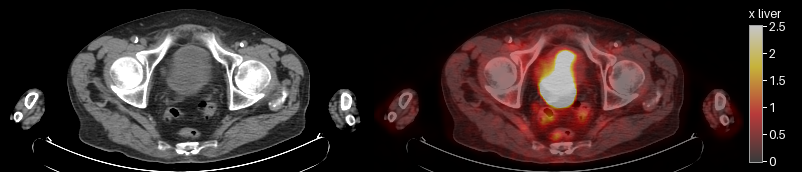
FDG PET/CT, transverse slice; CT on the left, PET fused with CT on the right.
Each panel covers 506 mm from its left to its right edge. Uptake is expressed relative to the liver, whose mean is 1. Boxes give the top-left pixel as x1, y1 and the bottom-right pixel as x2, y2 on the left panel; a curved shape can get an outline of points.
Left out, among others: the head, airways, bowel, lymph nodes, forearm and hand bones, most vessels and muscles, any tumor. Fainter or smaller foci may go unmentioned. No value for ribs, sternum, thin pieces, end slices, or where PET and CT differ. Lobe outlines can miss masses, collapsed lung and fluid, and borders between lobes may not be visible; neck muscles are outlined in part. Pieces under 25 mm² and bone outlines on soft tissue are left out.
Pelvis.
Urinary bladder, x1=169 y1=45 x2=208 y2=81, peak above 2.5 times the liver's mean, the top of the scale. Left femoral artery at x1=240 y1=41 x2=247 y2=46. Right femoral artery: x1=131 y1=36 x2=137 y2=42. The left femoral vein is at x1=233 y1=43 x2=239 y2=48. The right femoral vein is at x1=140 y1=39 x2=145 y2=46. Left gluteus maximus, x1=221 y1=109 x2=293 y2=151, mean uptake 0.3 times the liver's. The right gluteus maximus is at x1=90 y1=108 x2=157 y2=153, mean uptake 0.3 times the liver's. Right gluteus medius, x1=72 y1=71 x2=99 y2=106, mean uptake 0.3 times the liver's. Right gluteus minimus: outline 93,69 95,69 103,85 112,94 112,98 103,95 94,85 92,78. Left iliopsoas x1=242 y1=44 x2=270 y2=58: mean uptake 0.3 times the liver's. Right iliopsoas, x1=102 y1=38 x2=134 y2=53, mean uptake 0.3 times the liver's. The left ilium, acetabulum and superior pubic ramus are at outline 210,35 222,49 242,58 242,65 239,68 236,66 233,74 245,88 262,95 252,104 230,109 231,92 227,70 214,56 213,40 206,37, mean uptake 0.4 times the liver's. The right ilium, acetabulum and superior pubic ramus are at outline 167,38 164,54 153,67 146,85 145,106 138,107 123,100 113,90 113,87 129,86 134,81 139,67 135,61 136,54 156,49, mean uptake 0.5 times the liver's. Sacrum at x1=175 y1=141 x2=216 y2=154 and x1=158 y1=142 x2=169 y2=149. Left femur, x1=235 y1=60 x2=270 y2=94, mean uptake 0.2 times the liver's. Right femur, x1=110 y1=57 x2=142 y2=89, mean uptake 0.3 times the liver's.
Increased uptake in or close to the urinary bladder lies at x1=165 y1=51 x2=201 y2=107; peak above 2.5 times the liver's mean, the top of the scale.